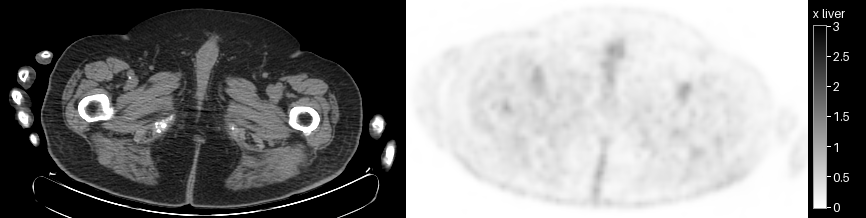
18F-FDG PET/CT, transverse slice; CT on the left, PET in inverted gray scale on the right.
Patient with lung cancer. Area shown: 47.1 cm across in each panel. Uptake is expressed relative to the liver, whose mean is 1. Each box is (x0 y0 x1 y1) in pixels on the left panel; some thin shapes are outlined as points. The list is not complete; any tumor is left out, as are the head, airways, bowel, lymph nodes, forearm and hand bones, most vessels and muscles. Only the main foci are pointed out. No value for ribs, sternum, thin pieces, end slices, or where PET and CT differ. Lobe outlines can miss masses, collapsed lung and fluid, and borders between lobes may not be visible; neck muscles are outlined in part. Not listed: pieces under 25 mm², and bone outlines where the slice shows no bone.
Pelvic level.
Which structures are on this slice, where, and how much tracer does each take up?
| Structure | Location | Uptake |
|---|---|---|
| left gluteus maximus | (229 144 308 189) | mean uptake 0.3 times the liver's |
| right gluteus maximus | (89 135 155 182) | mean uptake 0.4 times the liver's |
| left inferior pubic (ischiopubic) ramus and ischium | (231 126 236 131) | - |
| right inferior pubic (ischiopubic) ramus and ischium | (155 116 171 132) | - |
| left femur | (288 106 319 134) | mean uptake 0.3 times the liver's |
| right femur | (78 94 114 121) | mean uptake 0.5 times the liver's |